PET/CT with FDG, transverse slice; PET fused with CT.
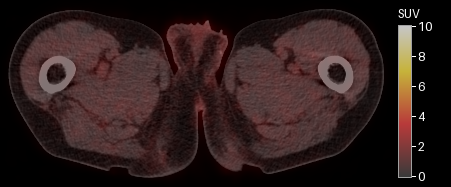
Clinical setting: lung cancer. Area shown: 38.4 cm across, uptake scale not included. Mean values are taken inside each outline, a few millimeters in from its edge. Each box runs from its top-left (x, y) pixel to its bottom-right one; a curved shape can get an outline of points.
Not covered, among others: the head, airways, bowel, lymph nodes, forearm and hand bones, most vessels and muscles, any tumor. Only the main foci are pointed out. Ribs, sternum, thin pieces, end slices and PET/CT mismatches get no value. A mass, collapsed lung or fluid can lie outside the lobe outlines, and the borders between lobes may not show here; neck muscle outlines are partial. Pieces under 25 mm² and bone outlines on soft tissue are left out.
Upper thighs.
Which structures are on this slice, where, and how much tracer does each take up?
| Structure | Location | Uptake |
|---|---|---|
| left gluteus maximus | (264, 102) to (338, 153) | SUVmean 0.7 |
| right gluteus maximus | (59, 106) to (140, 155) | SUVmean 0.8 |
| left femur | (318, 55) to (353, 93) | SUVmean 0.5 |
| right femur | (39, 56) to (75, 93) | SUVmean 0.5 |